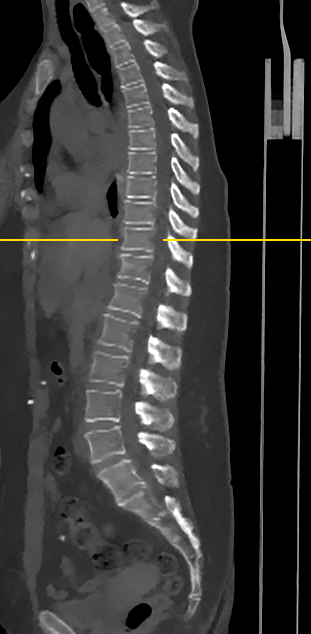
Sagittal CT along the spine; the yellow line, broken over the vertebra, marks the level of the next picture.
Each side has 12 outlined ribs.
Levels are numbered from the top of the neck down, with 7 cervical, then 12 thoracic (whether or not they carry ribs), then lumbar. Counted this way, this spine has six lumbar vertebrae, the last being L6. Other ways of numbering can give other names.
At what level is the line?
Level: T11.
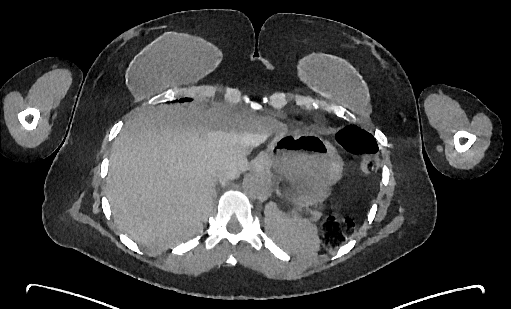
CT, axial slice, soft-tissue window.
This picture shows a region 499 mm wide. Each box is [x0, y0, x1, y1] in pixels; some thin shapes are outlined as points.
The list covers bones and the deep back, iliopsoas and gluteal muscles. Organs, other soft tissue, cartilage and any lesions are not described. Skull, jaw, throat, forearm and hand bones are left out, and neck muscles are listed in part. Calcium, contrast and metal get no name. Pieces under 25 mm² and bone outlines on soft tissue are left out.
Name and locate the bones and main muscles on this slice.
Anatomy:
Part of T10: [227, 257, 234, 262]
T11 vertebra: [206, 191, 261, 249]
Left 6th rib: [335, 106, 354, 119]
Left 7th rib: [375, 129, 387, 145]
Left 8th rib: [383, 166, 388, 184]
Left 9th rib: [369, 205, 376, 222]
Left 10th rib: [332, 240, 354, 259]
Left 11th rib: outline 256,220 264,235 290,259 278,258 264,245 253,228
Right 6th rib: [149, 89, 173, 102]
Right 7th rib: [109, 122, 122, 139]
Right 8th rib: [101, 158, 108, 176]
Right 9th rib: [101, 197, 110, 219]
Right 10th rib: [120, 234, 140, 253]
Right 11th rib: outline 210,219 214,222 210,234 203,235 199,242 190,249 182,253 172,253 172,249 200,236 208,228
Sternum: [251, 103, 260, 108]
Left humerus: [454, 130, 476, 152]
Right humerus: [18, 107, 39, 129]
Left deep back muscles: [237, 245, 288, 276]
Right deep back muscles: [172, 243, 228, 270]